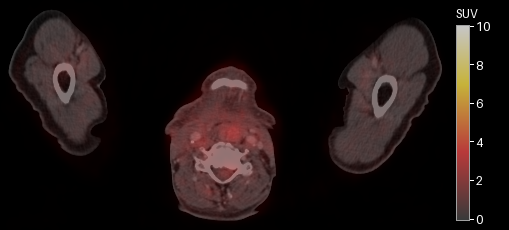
FDG PET/CT, axial view; fused image.
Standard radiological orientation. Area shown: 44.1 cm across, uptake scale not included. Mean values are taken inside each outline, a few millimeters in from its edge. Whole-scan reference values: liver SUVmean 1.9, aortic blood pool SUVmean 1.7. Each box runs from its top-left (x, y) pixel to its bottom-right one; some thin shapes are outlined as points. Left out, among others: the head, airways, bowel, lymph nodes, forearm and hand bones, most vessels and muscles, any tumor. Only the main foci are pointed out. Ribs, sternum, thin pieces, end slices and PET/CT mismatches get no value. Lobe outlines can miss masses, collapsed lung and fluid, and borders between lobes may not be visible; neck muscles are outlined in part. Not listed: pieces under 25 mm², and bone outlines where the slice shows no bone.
Level of the middle cervical spine.
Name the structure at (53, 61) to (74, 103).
Right humerus, SUVmean 0.6.
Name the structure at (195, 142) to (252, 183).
Cervical vertebra.
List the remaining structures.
Left humerus: (372, 74) to (396, 118); SUVmean 0.3
There is a focus of increased uptake at the level of the middle of the neck, near the midline, in front of the spine (peak SUV 2.8 in this picture), at (227, 127) to (237, 137).